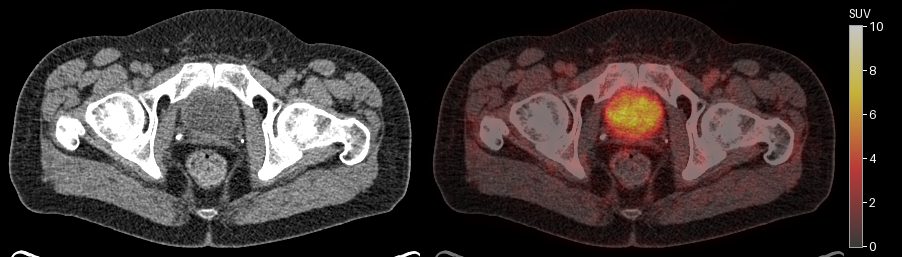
18F-FDG PET/CT, transverse slice; CT on the left, PET fused with CT on the right.
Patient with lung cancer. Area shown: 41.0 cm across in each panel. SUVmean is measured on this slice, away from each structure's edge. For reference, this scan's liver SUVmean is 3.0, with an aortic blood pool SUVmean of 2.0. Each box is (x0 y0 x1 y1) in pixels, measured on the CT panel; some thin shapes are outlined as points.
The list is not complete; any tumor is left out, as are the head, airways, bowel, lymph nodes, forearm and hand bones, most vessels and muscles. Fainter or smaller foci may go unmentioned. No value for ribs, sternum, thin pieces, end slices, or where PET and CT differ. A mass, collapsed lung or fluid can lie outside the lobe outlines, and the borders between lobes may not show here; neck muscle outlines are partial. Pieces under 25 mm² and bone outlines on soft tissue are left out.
Pelvic level.
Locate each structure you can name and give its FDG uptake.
On this slice:
- Urinary bladder: (181 89 239 134); peak SUV 7.7 in this picture
- Right femoral artery: (130 61 140 72)
- Left femoral vein: (278 73 291 84)
- Right femoral vein: (141 64 153 75)
- Left gluteus maximus: (232 165 373 223); SUVmean 0.7
- Right gluteus maximus: (43 148 180 224); SUVmean 0.6
- Right gluteus medius: (44 105 56 130)
- Left iliopsoas: (303 77 336 110); SUVmean 0.7
- Right iliopsoas: (100 65 128 86); SUVmean 0.9
- Left acetabulum, ischium and pubic bone: outline 218,64 245,65 254,80 279,102 274,104 277,108 280,106 271,124 273,132 277,134 279,131 286,141 300,148 299,158 268,180 261,180 258,176 266,158 263,121 267,115 267,101 257,93 251,106 230,90 215,87; SUVmean 1.1
- Right acetabulum, ischium and pubic bone: outline 195,62 210,65 213,78 210,84 198,87 185,98 173,103 170,98 164,98 157,105 153,156 160,176 155,178 127,160 112,145 133,139 149,126 149,113 140,94 176,76 184,64; SUVmean 1.1
- Coccyx or lowest sacrum: (198 208 216 217)
- Left femur: (277 101 369 164); SUVmean 0.6
- Right femur: (56 92 144 149); SUVmean 0.5